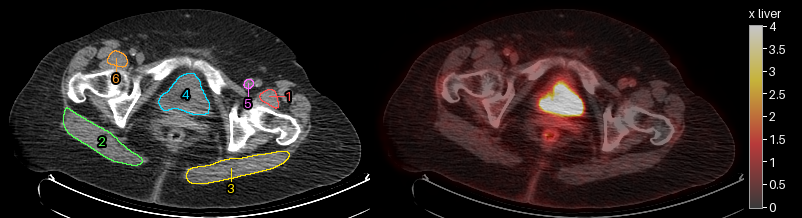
FDG PET/CT, axial view; CT on the left, PET fused with CT on the right.
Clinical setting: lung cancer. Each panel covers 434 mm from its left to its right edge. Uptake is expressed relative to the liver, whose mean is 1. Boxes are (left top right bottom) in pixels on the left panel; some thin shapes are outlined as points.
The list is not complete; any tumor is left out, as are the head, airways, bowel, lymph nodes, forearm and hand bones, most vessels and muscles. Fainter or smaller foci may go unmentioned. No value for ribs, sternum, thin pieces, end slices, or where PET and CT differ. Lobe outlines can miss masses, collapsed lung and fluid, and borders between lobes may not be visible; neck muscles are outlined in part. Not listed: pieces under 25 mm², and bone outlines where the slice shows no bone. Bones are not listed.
The slice passes through the pelvis.
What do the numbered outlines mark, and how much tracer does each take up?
1: left iliopsoas muscle, about 0.3 x liver
2: right gluteus maximus, about 0.4 x liver
3: left gluteus maximus, about 0.3 x liver
4: bladder, peak above the display maximum of 4 x liver
5: left femoral vein
6: right iliopsoas muscle, about 0.3 x liver
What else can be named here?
Left femoral artery: (254 79 262 86)
Right femoral artery: (129 48 135 55)
Right femoral vein: (136 53 144 63)